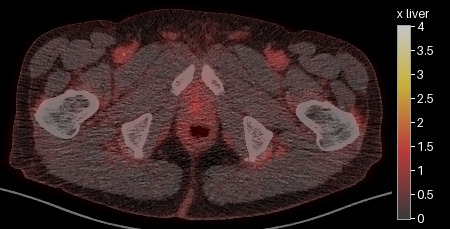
FDG PET/CT, transverse slice; PET fused with CT.
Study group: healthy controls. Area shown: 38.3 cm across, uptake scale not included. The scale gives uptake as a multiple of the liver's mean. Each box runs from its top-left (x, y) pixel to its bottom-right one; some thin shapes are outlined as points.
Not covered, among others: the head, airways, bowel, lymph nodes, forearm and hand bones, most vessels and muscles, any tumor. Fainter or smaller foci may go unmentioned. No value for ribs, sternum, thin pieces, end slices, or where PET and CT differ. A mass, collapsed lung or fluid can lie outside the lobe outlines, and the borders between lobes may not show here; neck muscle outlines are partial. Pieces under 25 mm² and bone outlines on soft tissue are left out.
Pelvis.
Left gluteus maximus, (207, 151) to (342, 203), about 0.2 x liver. Right gluteus maximus (40, 137) to (177, 196): about 0.2 x liver. Left iliopsoas muscle, (287, 68) to (319, 95), about 0.2 x liver. The right iliopsoas muscle is at (83, 64) to (109, 89), about 0.2 x liver. Left ischium, (243, 116) to (273, 161), about 0.3 x liver. Left pubis, (201, 60) to (223, 98), about 0.4 x liver. Right ischium (121, 113) to (151, 156): about 0.3 x liver. Right pubis (170, 64) to (194, 95): about 0.4 x liver. Left femur (296, 100) to (358, 150): about 0.1 x liver. Right femur (35, 90) to (98, 138): about 0.2 x liver.